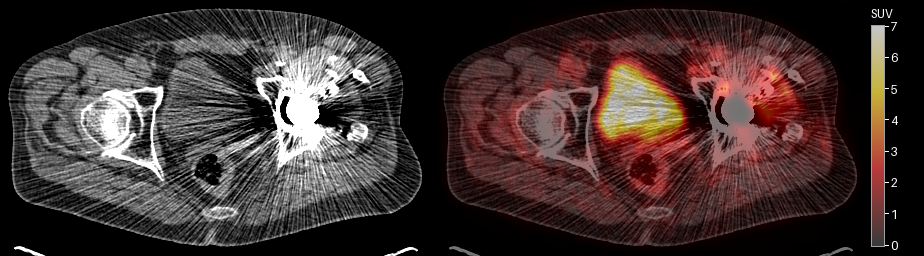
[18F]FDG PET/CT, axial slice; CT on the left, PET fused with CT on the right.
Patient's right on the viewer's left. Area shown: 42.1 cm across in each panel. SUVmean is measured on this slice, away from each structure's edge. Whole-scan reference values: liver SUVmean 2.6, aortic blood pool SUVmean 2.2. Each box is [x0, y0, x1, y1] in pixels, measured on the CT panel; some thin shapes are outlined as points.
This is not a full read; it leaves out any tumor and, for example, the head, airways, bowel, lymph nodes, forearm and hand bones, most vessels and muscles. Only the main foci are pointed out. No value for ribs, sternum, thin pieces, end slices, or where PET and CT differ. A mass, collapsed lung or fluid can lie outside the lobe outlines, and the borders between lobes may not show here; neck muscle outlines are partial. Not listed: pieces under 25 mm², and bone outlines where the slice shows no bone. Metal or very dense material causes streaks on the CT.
Pelvic level.
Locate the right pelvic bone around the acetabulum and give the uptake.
At [102, 86, 163, 177]; mean SUV 0.6.
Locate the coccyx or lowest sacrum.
At [209, 206, 235, 217].
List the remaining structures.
Right external iliac or femoral artery: [125, 58, 137, 70]
Bladder: [166, 58, 234, 135]; peak above the display maximum of SUV 7
Left femoral artery: [276, 54, 289, 65]
Right iliopsoas muscle: [85, 57, 135, 87]; mean SUV 0.8
Right gluteus maximus: [36, 155, 191, 222]; mean SUV 0.7
Right gluteus medius: [25, 89, 60, 150]; mean SUV 0.9
Left femur: [285, 92, 319, 127] and [347, 124, 368, 142]; mean SUV 0.3
Left external iliac or femoral vein: [265, 61, 278, 74]
Right gluteus minimus: [53, 94, 81, 147]; mean SUV 1.1
Left iliopsoas muscle: [307, 49, 328, 64]
Left gluteus maximus: [250, 148, 392, 221]; mean SUV 0.7
Left pelvic bone: [256, 72, 323, 168]; mean SUV 1.1
Right femur: [80, 97, 130, 149]; mean SUV 0.6
Right external iliac or femoral vein: [136, 63, 151, 77]